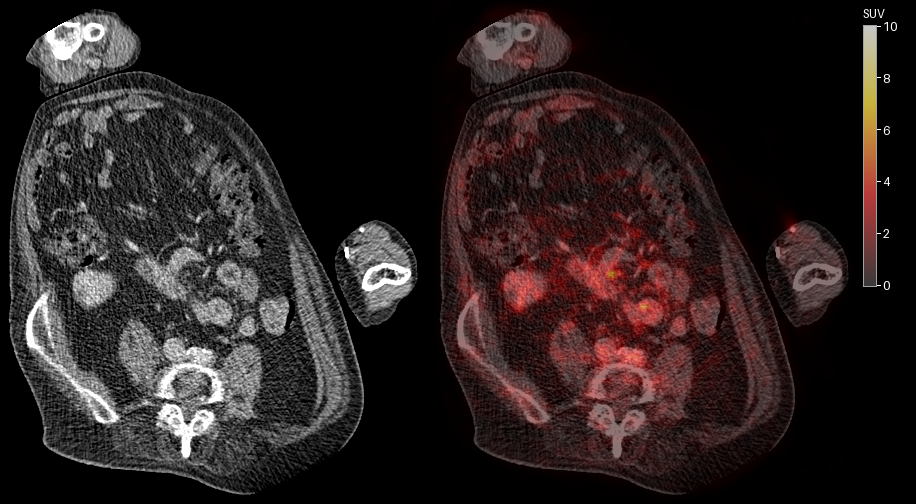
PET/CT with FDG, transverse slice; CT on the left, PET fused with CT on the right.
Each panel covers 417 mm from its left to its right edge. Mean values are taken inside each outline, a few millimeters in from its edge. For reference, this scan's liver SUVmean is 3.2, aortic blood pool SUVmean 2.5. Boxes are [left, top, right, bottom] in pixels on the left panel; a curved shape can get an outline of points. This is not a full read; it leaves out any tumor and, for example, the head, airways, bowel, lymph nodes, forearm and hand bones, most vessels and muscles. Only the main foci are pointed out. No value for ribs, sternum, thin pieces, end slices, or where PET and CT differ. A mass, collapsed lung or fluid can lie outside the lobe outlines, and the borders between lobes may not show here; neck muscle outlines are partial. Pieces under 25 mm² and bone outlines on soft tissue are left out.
Level of the iliac crests.
Structures:
Liver: [86, 286, 111, 303]
Left iliac artery: [202, 349, 216, 362]
Right iliac artery: [186, 347, 201, 359]
Inferior vena cava: [163, 338, 184, 360]; SUVmean 3.0, similar to the liver
Left deep back muscles: [196, 430, 253, 472]; SUVmean 0.6
Right deep back muscles: [112, 420, 178, 460]; SUVmean 0.6
Right gluteus medius: outline 52,373 87,403 90,409 88,414 77,411 71,405 55,383
Left psoas: [225, 346, 259, 414]; SUVmean 1.3
Right psoas: [120, 324, 158, 383]; SUVmean 1.4
Right iliacus: outline 60,326 74,362 80,369 99,378 105,392 80,382 63,362 57,336
Right hip bone: outline 45,292 51,334 62,363 83,386 107,401 118,415 116,422 97,420 80,393 42,354 28,345 26,320 35,301; SUVmean 1.1
Left humerus: [362, 263, 410, 290]; SUVmean 0.6
Vertebrae (parts of two levels): outline 185,363 210,369 216,374 219,384 213,383 206,373 201,380 182,380 176,376 170,381 171,396 168,396 167,383 159,391 164,397 158,396 156,393 163,374 172,366 and [160, 384, 168, 397] and [202, 384, 218, 403] and [157, 403, 179, 425] and [199, 410, 215, 425] and [162, 412, 208, 456]; SUVmean 1.1